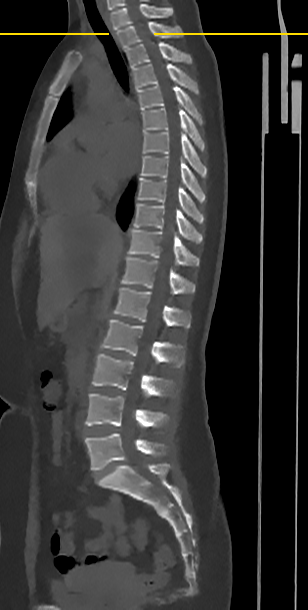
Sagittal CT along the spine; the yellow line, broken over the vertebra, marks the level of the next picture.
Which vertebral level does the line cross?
The slice is at T2.
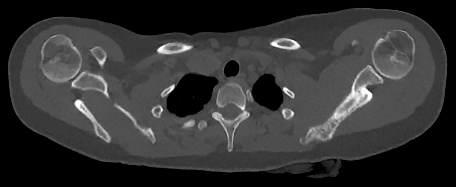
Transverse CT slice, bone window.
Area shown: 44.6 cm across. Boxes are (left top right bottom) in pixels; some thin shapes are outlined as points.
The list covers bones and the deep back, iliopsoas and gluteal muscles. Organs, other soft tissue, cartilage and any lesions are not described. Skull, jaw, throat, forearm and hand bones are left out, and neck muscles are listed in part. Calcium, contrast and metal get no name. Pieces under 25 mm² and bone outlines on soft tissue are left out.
[{"structure": "T2 vertebra", "location": "(215 83 245 107) and outline 244,113 248,114 248,118 241,121 234,129 229,151 228,137 223,126 212,118 212,114 222,117 226,122 231,122"}, {"structure": "part of T3", "location": "(197 120 208 132)"}, {"structure": "left 1st rib", "location": "(283 88 293 97)"}, {"structure": "left 2nd rib", "location": "(279 108 293 119) and (247 91 252 100)"}, {"structure": "right 1st rib", "location": "(160 84 175 96)"}, {"structure": "right 2nd rib", "location": "(151 104 162 117)"}, {"structure": "right 3rd rib", "location": "(182 120 195 128)"}, {"structure": "left clavicle", "location": "(263 37 299 49)"}, {"structure": "right clavicle", "location": "(158 42 199 53)"}, {"structure": "left humerus", "location": "(372 30 415 79)"}, {"structure": "right humerus", "location": "(40 34 82 82)"}, {"structure": "left scapula", "location": "outline 366,65 374,66 385,80 383,84 372,86 371,101 350,113 328,139 304,142 311,128 322,125 337,112 352,90 355,77"}, {"structure": "right scapula", "location": "outline 80,71 99,73 107,86 108,99 140,128 150,129 153,141 137,135 129,120 104,98 89,95 88,105 113,139 113,142 103,141 95,132 94,123 74,104 85,95 81,90 69,87 69,82 and (91 47 104 61)"}, {"structure": "left deep back muscles", "location": "(236 120 264 147)"}, {"structure": "right deep back muscles", "location": "(194 123 224 145)"}]